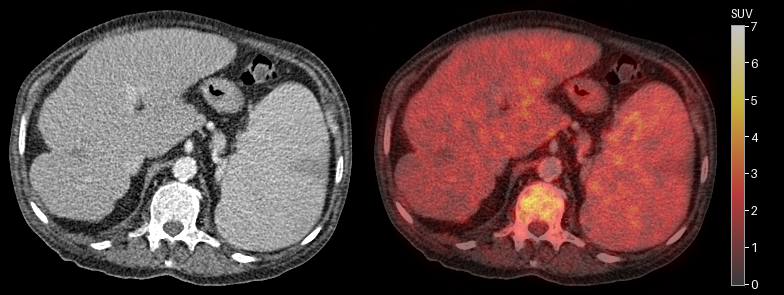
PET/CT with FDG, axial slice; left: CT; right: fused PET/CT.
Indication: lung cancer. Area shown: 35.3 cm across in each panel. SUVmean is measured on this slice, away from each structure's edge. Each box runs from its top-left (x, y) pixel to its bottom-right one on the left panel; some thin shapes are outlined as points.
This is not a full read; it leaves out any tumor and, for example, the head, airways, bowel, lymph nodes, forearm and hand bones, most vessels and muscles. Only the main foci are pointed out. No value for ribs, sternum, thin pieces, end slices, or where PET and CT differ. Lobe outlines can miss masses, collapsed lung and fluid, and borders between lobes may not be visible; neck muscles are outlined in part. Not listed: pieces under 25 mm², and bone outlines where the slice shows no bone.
Abdomen.
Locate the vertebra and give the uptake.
At (147, 182) to (218, 250) and (130, 232) to (138, 236); SUVmean about 3.5.
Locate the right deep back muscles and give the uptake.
At (110, 240) to (164, 265); SUVmean about 0.9.
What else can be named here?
Pancreas: (212, 132) to (226, 150)
Left ribs: (336, 155) to (341, 181) and (302, 226) to (320, 242) and (233, 254) to (254, 261)
Left deep back muscles: (178, 245) to (231, 273); SUVmean about 0.9
Right ribs: (19, 120) to (24, 153) and (31, 202) to (46, 222) and (91, 242) to (109, 248)
Liver: (28, 28) to (235, 221); SUVmean about 2.0
Aorta: (173, 157) to (197, 179); SUVmean about 1.4
Portal and splenic vein: (124, 86) to (137, 108) and (215, 157) to (223, 171)
Inferior vena cava: (121, 152) to (144, 174); SUVmean about 1.7
Stomach: (201, 77) to (243, 111); SUVmean about 1.9
Spleen: (215, 83) to (328, 250); SUVmean about 2.2